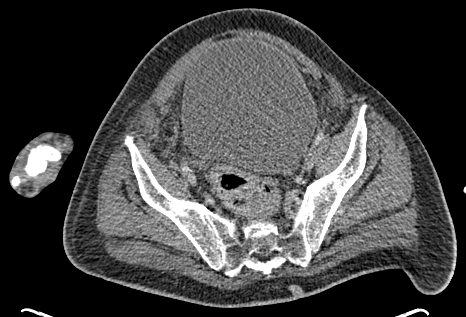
CT, axial slice, soft-tissue window.
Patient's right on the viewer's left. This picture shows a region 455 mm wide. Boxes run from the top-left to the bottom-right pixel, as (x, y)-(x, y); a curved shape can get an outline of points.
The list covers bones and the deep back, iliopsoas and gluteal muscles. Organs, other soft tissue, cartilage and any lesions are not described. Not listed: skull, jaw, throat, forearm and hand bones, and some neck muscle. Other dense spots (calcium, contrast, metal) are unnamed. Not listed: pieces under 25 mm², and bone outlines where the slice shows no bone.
Pelvis.
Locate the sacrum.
At (207, 192)-(310, 276).
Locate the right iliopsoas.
At (142, 149)-(187, 197).
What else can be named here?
Left gluteus maximus: outline (405, 211) (412, 212) (415, 217) (412, 242) (371, 248) (345, 257) (323, 270) (315, 270) (315, 261) (351, 232)
Left iliopsoas: (315, 112)-(358, 173)
Left deep back muscles: (282, 268)-(293, 274)
Right gluteus maximus: outline (110, 241) (136, 241) (167, 254) (180, 255) (212, 269) (227, 283) (224, 287) (216, 287) (183, 274) (124, 262) (108, 253)
Left ilium: outline (362, 106) (366, 106) (363, 115) (366, 126) (363, 170) (344, 192) (320, 245) (313, 250) (305, 236) (308, 187) (334, 171) (344, 159)
Left gluteus medius: (341, 126)-(410, 225)
Right ilium: outline (127, 137) (132, 138) (150, 173) (165, 191) (179, 200) (200, 204) (206, 209) (209, 225) (220, 243) (218, 267) (211, 267) (176, 223) (142, 196) (131, 163) (131, 152) (125, 143)
Right gluteus minimus: outline (119, 154) (126, 155) (141, 196) (169, 218) (172, 225) (159, 222) (131, 202) (117, 176) (116, 157)
Right gluteus medius: outline (110, 163) (115, 169) (121, 197) (134, 211) (184, 237) (187, 241) (184, 247) (174, 247) (143, 236) (111, 236) (102, 231) (97, 222) (99, 183) (105, 166)
Left gluteus minimus: outline (373, 120) (383, 124) (380, 160) (374, 174) (360, 190) (348, 194) (351, 184) (367, 163) (368, 123)
Right deep back muscles: (238, 269)-(260, 283)